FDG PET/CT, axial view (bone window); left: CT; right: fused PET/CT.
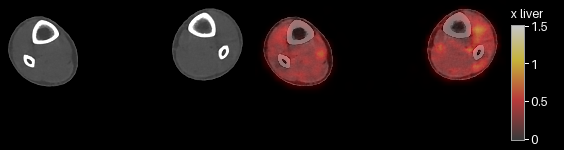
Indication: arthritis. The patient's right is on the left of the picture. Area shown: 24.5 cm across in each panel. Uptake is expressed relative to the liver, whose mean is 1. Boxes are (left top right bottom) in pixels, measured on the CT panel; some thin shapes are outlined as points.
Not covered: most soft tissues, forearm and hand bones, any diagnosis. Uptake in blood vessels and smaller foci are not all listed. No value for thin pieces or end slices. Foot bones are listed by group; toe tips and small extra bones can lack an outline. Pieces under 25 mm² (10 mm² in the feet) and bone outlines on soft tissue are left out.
The slice passes through the lower legs.
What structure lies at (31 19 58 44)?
Right tibia, about 0.1 x liver.
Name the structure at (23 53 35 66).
Right fibula.
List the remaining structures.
Left fibula: (218 44 230 58)
Left tibia: (188 12 216 37); about 0.1 x liver